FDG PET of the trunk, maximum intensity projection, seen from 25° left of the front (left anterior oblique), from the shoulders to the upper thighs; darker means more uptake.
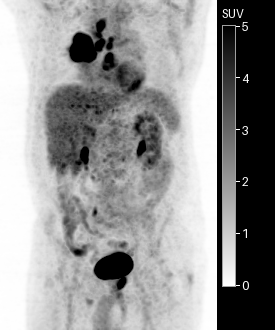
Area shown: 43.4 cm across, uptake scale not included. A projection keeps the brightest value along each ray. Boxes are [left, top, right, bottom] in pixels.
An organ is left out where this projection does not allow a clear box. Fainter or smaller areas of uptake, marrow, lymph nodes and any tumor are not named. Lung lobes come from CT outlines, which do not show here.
Organs that stand out:
Heart: [78, 52, 147, 94]; peak over SUV 5, where the scale ends
Liver: [40, 83, 148, 183]; projected value about SUV 3.1
Spleen: [137, 88, 181, 138]; projected value about SUV 2.4
Left kidney: [127, 109, 165, 177]; peak over SUV 5, where the scale ends
Right kidney: [61, 119, 99, 186]; peak over SUV 5, where the scale ends
Urinary bladder: [92, 251, 135, 281]; peak over SUV 5, where the scale ends
An area of increased uptake lies in the chest, right of the midline, covering [67, 17, 114, 66]; peak over SUV 5, where the scale ends.
Further increased uptake at [116, 276, 127, 291] and [72, 248, 83, 255] (brightest of these: peak over SUV 5, where the scale ends) lies outside the named organs, though on this projection it may overlap them.